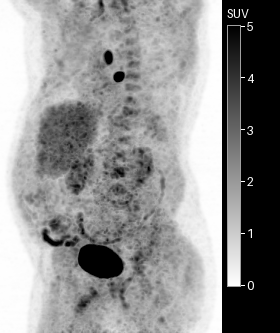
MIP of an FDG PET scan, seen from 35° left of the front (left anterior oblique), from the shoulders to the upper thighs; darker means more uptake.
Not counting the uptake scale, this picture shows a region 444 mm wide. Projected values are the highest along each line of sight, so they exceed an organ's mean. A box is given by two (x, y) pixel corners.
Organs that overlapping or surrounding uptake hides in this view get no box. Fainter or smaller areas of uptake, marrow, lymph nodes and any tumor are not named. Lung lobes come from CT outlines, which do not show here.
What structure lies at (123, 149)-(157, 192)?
Left kidney, peak above the display maximum of SUV 5.
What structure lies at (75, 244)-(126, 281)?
Bladder, peak above the display maximum of SUV 5.
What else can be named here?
Right kidney: (60, 154)-(95, 200); peak above the display maximum of SUV 5
There is a focus of increased uptake in the chest, left of the midline (peak above the display maximum of SUV 5), at (112, 71)-(125, 82). Focal uptake in the right lung field, in or next to the lower lobe of the right lung, at (102, 49)-(113, 65): peak above the display maximum of SUV 5. Focal uptake in the lower neck, right of the midline, at (97, 0)-(104, 17): SUV up to 4.9 here. A focus of increased uptake lies in the lower neck, near the midline, at (119, 0)-(129, 12); SUV up to 3.8 here. There is a focus of increased uptake in the lower neck, near the midline (SUV up to 3.6 here), at (110, 0)-(119, 9).
Further areas of uptake project over the abdomen or pelvis at (41, 229)-(64, 246), (64, 241)-(76, 246), (77, 300)-(87, 307), (48, 223)-(59, 230) and (79, 223)-(85, 234); brightest of these: peak above the display maximum of SUV 5.